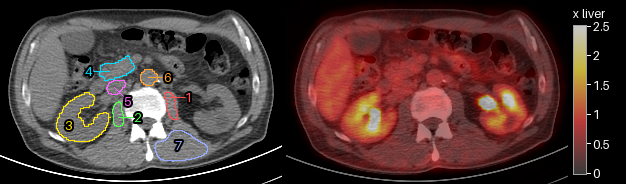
[18F]FDG PET/CT, transverse slice; CT on the left, PET fused with CT on the right.
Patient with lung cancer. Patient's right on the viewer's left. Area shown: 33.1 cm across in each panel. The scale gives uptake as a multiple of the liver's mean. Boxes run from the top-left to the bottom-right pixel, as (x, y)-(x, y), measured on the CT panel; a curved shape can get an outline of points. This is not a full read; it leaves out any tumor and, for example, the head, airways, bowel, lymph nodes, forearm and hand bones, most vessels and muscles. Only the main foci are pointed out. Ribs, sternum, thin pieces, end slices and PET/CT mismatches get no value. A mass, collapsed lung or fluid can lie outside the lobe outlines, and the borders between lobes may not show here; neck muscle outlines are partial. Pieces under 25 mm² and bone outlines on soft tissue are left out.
Abdominal level.
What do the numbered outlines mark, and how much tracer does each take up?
1: left psoas
2: right psoas
3: right kidney, mean uptake 1.4 times the liver's
4: pancreas, mean uptake 0.8 times the liver's
5: inferior vena cava, mean uptake 0.7 times the liver's
6: aorta, mean uptake 0.8 times the liver's
7: left deep back muscles, mean uptake 0.4 times the liver's
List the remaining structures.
Gallbladder: (61, 30)-(93, 53); mean uptake 0.3 times the liver's
Left kidney: (194, 83)-(240, 134); mean uptake 1.3 times the liver's
Liver: (30, 33)-(67, 121); mean uptake on this slice 1.0 times the whole liver's mean
Right deep back muscles: (84, 135)-(143, 165); mean uptake 0.4 times the liver's
Vertebrae (parts of two levels): (126, 88)-(165, 137) and (130, 124)-(138, 141) and (150, 128)-(159, 136) and (136, 129)-(143, 137) and (146, 145)-(152, 160)
Right ribs: (22, 84)-(29, 104) and (49, 132)-(62, 140)
Left ribs: (253, 75)-(258, 90) and (238, 117)-(246, 126)
On PET there is increased uptake at (193, 96)-(210, 109) and (217, 93)-(228, 107), in or next to the left kidney (highest among them: peak over 2.5 x liver, where the scale ends). On PET there is increased uptake at (75, 105)-(94, 131), in or next to the right kidney (peak over 2.5 x liver, where the scale ends).